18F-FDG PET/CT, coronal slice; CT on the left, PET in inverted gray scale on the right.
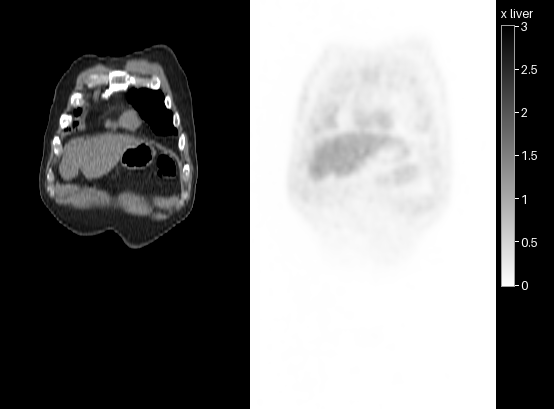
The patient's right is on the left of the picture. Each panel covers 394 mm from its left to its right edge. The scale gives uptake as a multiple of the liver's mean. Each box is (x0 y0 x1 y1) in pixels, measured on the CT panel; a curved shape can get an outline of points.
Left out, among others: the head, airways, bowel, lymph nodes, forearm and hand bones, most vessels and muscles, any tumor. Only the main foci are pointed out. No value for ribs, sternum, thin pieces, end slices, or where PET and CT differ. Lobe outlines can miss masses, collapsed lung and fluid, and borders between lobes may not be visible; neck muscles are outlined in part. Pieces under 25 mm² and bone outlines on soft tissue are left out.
The plane lies in the front part of the trunk.
Outlined structures:
Liver: (59 134 141 180); mean uptake on this slice 0.9 times the whole liver's mean
Right middle lobe: (73 122 77 127) and (76 109 80 115)
Left upper lobe: (129 91 176 133); mean uptake 0.1 times the liver's
Stomach: (120 144 155 168); mean uptake 0.3 times the liver's
Myocardium: (123 109 141 127)
Right ventricle: (116 116 125 127)
Sternum: (108 72 128 96)
Right rib: (60 116 65 127)
Left ribs: (157 81 159 86) and (165 97 170 108) and (174 116 178 127) and (179 134 183 149) and (184 165 188 171)